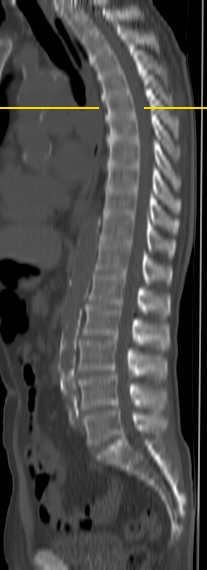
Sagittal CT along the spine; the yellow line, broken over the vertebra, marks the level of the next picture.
The line crosses the T6 vertebral body.
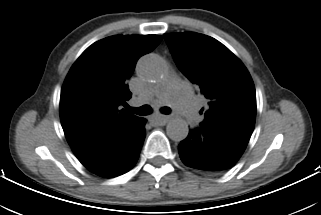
Transverse CT slice, soft-tissue window.
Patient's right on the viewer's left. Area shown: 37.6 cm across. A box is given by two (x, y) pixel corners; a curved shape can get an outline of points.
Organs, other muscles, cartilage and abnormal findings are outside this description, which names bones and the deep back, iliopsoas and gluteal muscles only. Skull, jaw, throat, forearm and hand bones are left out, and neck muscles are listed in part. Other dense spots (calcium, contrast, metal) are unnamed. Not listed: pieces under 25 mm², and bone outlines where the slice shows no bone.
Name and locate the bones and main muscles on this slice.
Structures:
T6: (144, 131)-(171, 158) and (144, 166)-(173, 180)
Left rib 3: (213, 35)-(237, 54)
Left rib 4: (256, 90)-(261, 112)
Left rib 5: (249, 128)-(259, 147)
Left rib 6: (218, 164)-(241, 181)
Right rib 3: (76, 39)-(94, 58)
Right rib 4: (54, 88)-(59, 106)
Right rib 5: (55, 123)-(63, 138)
Right rib 6: (67, 153)-(83, 174)
Right rib 7: outline (143, 157) (145, 159) (144, 163) (128, 179) (121, 183) (111, 183) (111, 180) (135, 169)
Sternum: (140, 22)-(167, 34)
Left scapula: outline (278, 134) (282, 136) (279, 147) (272, 148) (259, 164) (240, 177) (237, 177) (264, 156) (275, 136)
Right scapula: outline (40, 146) (45, 146) (70, 174) (83, 183) (65, 174) (53, 160) (42, 158) (36, 151)
Left paraspinal muscles: (162, 175)-(191, 192)
Right paraspinal muscles: (129, 173)-(153, 193)